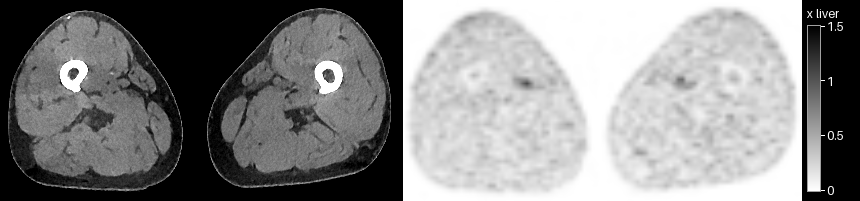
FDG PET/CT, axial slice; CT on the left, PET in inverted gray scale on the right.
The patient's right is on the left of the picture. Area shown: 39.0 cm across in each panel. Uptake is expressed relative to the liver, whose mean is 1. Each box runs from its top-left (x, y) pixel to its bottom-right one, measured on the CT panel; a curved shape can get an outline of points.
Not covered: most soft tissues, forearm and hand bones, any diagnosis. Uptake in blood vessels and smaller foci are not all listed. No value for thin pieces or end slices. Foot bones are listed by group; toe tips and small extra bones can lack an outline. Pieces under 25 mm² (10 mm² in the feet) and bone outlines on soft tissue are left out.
Thighs.
The left femur is at (314, 59) to (342, 94), mean uptake 0.2 times the liver's. Right femur, (59, 58) to (87, 92), mean uptake 0.2 times the liver's.